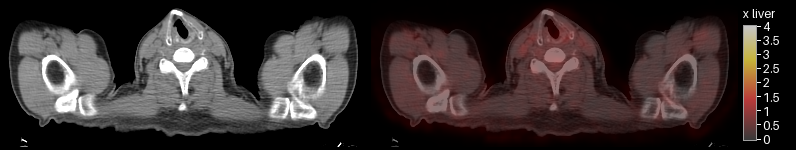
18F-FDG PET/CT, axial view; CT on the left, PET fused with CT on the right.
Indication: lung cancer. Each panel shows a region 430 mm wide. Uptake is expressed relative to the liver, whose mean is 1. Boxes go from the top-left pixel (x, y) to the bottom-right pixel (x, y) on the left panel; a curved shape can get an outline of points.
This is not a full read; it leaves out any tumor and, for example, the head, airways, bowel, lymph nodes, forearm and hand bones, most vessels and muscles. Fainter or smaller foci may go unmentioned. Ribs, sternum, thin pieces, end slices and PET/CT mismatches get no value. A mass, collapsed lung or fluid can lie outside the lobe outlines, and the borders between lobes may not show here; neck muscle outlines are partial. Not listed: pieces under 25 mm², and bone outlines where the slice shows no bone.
Level of the middle cervical spine.
| Structure | Location | Uptake |
|---|---|---|
| left deep back muscles (part) | (192, 85) to (205, 103) | - |
| right deep back muscles (part) | (159, 87) to (174, 102) | - |
| left clavicle | (271, 99) to (288, 116) | - |
| right clavicle | (78, 96) to (94, 113) | - |
| left humerus | (289, 54) to (325, 101) | mean uptake 0.2 times the liver's |
| right humerus | (42, 54) to (76, 98) | mean uptake 0.2 times the liver's |
| left scapula | (289, 94) to (315, 117) | mean uptake 0.3 times the liver's |
| right scapula | (55, 91) to (77, 111) | - |
| cervical vertebrae (parts of three levels) | (173, 48) to (193, 61) and outline (200, 58) (204, 58) (207, 63) (204, 68) (190, 75) (185, 94) (177, 76) (172, 72) (163, 71) (159, 66) (160, 61) (164, 59) (179, 72) (185, 73) and (180, 105) to (184, 109) | - |